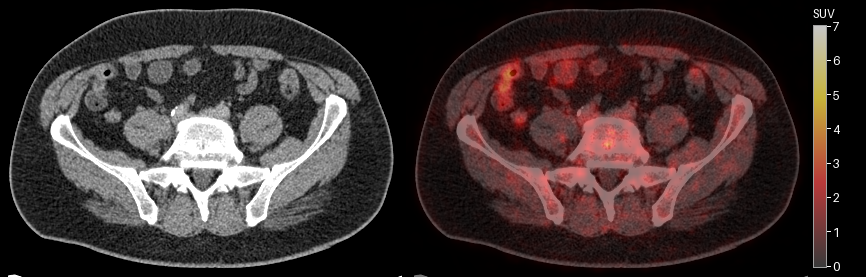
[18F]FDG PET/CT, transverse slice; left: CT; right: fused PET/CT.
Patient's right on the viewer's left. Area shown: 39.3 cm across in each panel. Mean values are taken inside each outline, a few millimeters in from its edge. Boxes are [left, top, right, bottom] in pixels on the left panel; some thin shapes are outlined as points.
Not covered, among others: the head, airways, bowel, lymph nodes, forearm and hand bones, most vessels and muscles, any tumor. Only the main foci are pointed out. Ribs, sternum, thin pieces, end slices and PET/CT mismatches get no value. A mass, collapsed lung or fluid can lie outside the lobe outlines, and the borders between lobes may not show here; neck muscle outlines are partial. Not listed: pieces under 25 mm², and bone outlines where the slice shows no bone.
Pelvis.
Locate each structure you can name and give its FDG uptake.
[{"structure": "left iliac artery", "location": "[216, 103, 231, 118]"}, {"structure": "right iliac artery", "location": "[172, 103, 186, 115]"}, {"structure": "left iliac vein", "location": "[203, 108, 222, 118]"}, {"structure": "right iliac vein", "location": "[172, 114, 183, 124]"}, {"structure": "left deep back muscles", "location": "[210, 194, 242, 232]", "uptake": "SUVmean 0.9"}, {"structure": "right deep back muscles", "location": "[161, 193, 198, 233]", "uptake": "SUVmean 1.0"}, {"structure": "left gluteus maximus", "location": "[275, 191, 328, 224]", "uptake": "SUVmean 0.6"}, {"structure": "right gluteus maximus", "location": "[82, 200, 135, 225]", "uptake": "SUVmean 0.7"}, {"structure": "left gluteus medius", "location": "outline 343,122 348,125 349,136 345,161 339,172 313,185 289,204 273,204 279,186 320,151", "uptake": "SUVmean 0.8"}, {"structure": "right gluteus medius", "location": "[55, 146, 132, 207]", "uptake": "SUVmean 0.8"}, {"structure": "left psoas", "location": "[239, 106, 280, 144]", "uptake": "SUVmean 0.9"}, {"structure": "left iliacus", "location": "outline 320,106 323,108 322,124 314,141 302,152 282,161 270,162 267,154 284,140 302,136", "uptake": "SUVmean 0.9"}, {"structure": "right psoas", "location": "[126, 111, 169, 148]", "uptake": "SUVmean 0.8"}, {"structure": "right iliacus", "location": "[84, 140, 135, 165]", "uptake": "SUVmean 0.7"}, {"structure": "left ilium", "location": "outline 331,93 341,96 345,102 345,114 335,131 310,157 279,181 270,194 266,218 250,226 247,205 274,165 295,161 314,143 325,118 326,98", "uptake": "SUVmean 1.3"}, {"structure": "right ilium", "location": "outline 61,113 69,118 78,141 96,158 114,167 135,171 155,204 155,223 150,224 141,217 138,205 123,181 52,137 50,127", "uptake": "SUVmean 1.3"}, {"structure": "sacrum", "location": "outline 181,161 224,161 228,165 269,168 269,174 246,186 214,189 207,198 207,214 203,220 196,199 186,186 161,186 139,177 141,171 151,168 180,167", "uptake": "SUVmean 1.4"}, {"structure": "vertebra", "location": "[165, 118, 241, 160]", "uptake": "SUVmean 1.8"}]